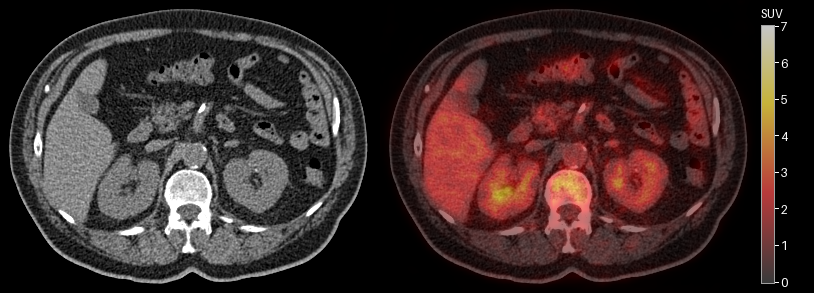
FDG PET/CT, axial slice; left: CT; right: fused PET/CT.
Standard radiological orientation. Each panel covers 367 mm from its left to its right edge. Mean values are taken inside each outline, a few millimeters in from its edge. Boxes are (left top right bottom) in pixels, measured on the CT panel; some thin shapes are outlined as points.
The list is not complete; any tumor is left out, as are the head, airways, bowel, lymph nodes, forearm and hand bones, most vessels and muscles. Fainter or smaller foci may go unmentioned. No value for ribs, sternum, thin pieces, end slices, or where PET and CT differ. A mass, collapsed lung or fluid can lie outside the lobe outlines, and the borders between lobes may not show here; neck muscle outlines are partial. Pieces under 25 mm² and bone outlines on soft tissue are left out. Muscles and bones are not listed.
Abdominal level.
[{"structure": "left adrenal gland", "location": "(224 141 232 147)"}, {"structure": "gallbladder", "location": "(77 92 98 113)", "uptake": "SUVmean 1.1, below the liver"}, {"structure": "left kidney", "location": "(224 149 287 211)", "uptake": "SUVmean 2.5, similar to the liver"}, {"structure": "right kidney", "location": "(97 154 158 219)", "uptake": "SUVmean 2.8, above the liver"}, {"structure": "liver", "location": "(44 58 115 220)", "uptake": "SUVmean 2.3"}, {"structure": "pancreas", "location": "(151 101 186 131)", "uptake": "SUVmean 1.8, below the liver"}, {"structure": "aorta", "location": "(181 143 206 167)", "uptake": "SUVmean 1.7, below the liver"}, {"structure": "inferior vena cava", "location": "(147 140 166 150)"}]
On PET there is increased uptake at (113 188 131 201), in or next to the right kidney (peak SUV 4.9 in this picture).